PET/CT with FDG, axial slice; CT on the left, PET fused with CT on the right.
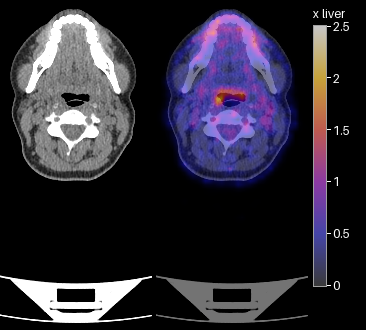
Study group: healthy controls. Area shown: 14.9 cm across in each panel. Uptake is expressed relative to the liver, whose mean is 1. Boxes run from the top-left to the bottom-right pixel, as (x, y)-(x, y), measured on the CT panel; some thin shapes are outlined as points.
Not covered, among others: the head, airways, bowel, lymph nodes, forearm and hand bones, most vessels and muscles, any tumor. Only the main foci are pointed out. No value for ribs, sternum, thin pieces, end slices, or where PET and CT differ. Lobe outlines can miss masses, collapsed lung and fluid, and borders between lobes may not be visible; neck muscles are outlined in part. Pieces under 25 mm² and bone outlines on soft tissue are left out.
Level of the middle cervical spine.
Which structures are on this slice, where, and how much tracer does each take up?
On this slice:
- Cervical vertebra: outline (68, 110) (77, 110) (85, 117) (85, 123) (59, 124) (60, 131) (69, 141) (76, 141) (88, 127) (93, 126) (97, 130) (96, 136) (83, 137) (70, 149) (62, 137) (52, 136) (48, 131) (51, 121) (46, 120) (54, 113) (53, 120) (57, 123) (60, 115) and (91, 115)-(99, 122); about 0.7 x liver
A focus of increased uptake lies at the level of the middle of the neck, near the midline, in front of the spine, at (59, 90)-(75, 104); up to 1.9 x liver. A focus of increased uptake lies at the level of the middle of the neck, near the midline, in front of the spine, at (78, 92)-(88, 98); up to 1.7 x liver.